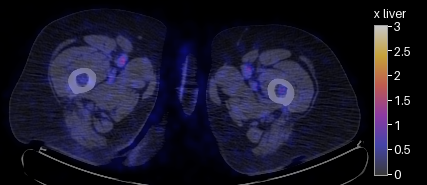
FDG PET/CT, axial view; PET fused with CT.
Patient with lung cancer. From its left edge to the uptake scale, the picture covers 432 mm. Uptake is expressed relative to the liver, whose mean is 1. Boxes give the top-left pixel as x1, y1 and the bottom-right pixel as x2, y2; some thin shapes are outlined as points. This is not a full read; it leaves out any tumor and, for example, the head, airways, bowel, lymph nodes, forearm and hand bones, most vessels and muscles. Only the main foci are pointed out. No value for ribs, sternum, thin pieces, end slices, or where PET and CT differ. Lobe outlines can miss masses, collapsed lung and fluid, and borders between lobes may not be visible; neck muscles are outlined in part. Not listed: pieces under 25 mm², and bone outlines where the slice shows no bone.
Level of the upper thighs, below the pelvic bones.
On this slice:
- Left gluteus maximus: x1=263 y1=121 x2=287 y2=151; mean uptake 0.3 times the liver's
- Right gluteus maximus: x1=67 y1=109 x2=103 y2=144; mean uptake 0.3 times the liver's
- Left femur: x1=267 y1=78 x2=293 y2=105; mean uptake 0.4 times the liver's
- Right femur: x1=68 y1=68 x2=95 y2=93; mean uptake 0.4 times the liver's